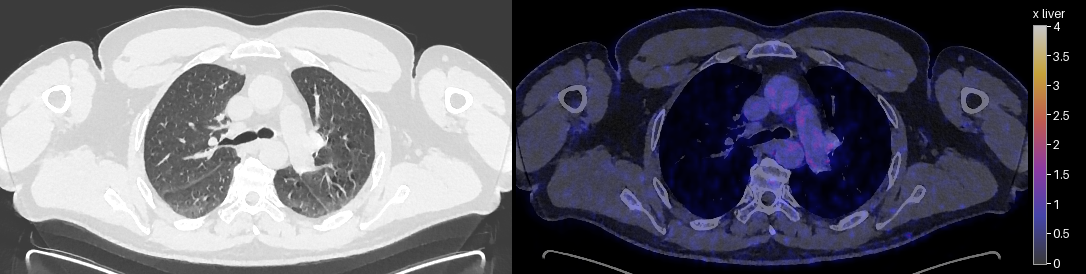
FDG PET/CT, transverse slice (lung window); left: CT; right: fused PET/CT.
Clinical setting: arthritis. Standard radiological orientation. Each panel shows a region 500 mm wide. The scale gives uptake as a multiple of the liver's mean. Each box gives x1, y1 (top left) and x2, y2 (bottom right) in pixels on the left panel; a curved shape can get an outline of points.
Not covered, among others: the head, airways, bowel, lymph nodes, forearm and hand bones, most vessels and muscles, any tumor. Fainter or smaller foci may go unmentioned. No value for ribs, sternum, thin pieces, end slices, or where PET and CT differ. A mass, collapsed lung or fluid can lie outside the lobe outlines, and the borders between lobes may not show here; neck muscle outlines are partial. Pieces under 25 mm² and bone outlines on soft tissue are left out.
Chest.
Outlined structures:
Left lower lobe: x1=273 y1=166 x2=334 y2=217; mean uptake 0.2 times the liver's
Right lower lobe: x1=155 y1=154 x2=240 y2=219; mean uptake 0.2 times the liver's
Left upper lobe: x1=292 y1=65 x2=375 y2=211; mean uptake 0.2 times the liver's
Right upper lobe: x1=143 y1=62 x2=246 y2=188; mean uptake 0.2 times the liver's
Aorta: x1=247 y1=75 x2=281 y2=108 and x1=259 y1=141 x2=287 y2=168; mean uptake 0.8 times the liver's
Pulmonary artery: x1=280 y1=104 x2=308 y2=165; mean uptake 0.8 times the liver's
Left deep back muscles: x1=258 y1=215 x2=290 y2=237; mean uptake 0.3 times the liver's
Right deep back muscles: x1=215 y1=213 x2=250 y2=237; mean uptake 0.3 times the liver's
Left humerus: x1=445 y1=86 x2=473 y2=113; mean uptake 0.1 times the liver's
Right humerus: x1=41 y1=85 x2=69 y2=113; mean uptake 0.2 times the liver's
Left scapula: outline 401,186 409,187 409,194 406,199 401,203 393,203 387,206 374,222 366,228 362,228 362,223 369,223 381,213 385,204 393,199
Right scapula: outline 107,189 111,189 122,200 126,208 131,210 137,220 148,229 148,233 144,233 129,214 116,211 107,202 104,197
Sternum: x1=231 y1=39 x2=279 y2=57
Vertebrae (parts of two levels): x1=221 y1=160 x2=281 y2=220 and x1=253 y1=229 x2=258 y2=234; mean uptake 0.5 times the liver's
Right ribs: x1=184 y1=53 x2=208 y2=69 and x1=135 y1=110 x2=148 y2=149 and x1=137 y1=178 x2=154 y2=208 and x1=225 y1=187 x2=235 y2=202 and x1=175 y1=216 x2=205 y2=229
Left ribs: x1=309 y1=52 x2=328 y2=69 and x1=361 y1=95 x2=380 y2=128 and x1=371 y1=153 x2=384 y2=189 and x1=266 y1=186 x2=279 y2=206 and x1=313 y1=212 x2=351 y2=229